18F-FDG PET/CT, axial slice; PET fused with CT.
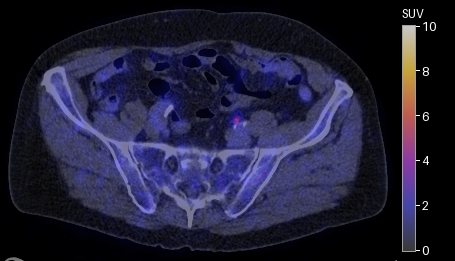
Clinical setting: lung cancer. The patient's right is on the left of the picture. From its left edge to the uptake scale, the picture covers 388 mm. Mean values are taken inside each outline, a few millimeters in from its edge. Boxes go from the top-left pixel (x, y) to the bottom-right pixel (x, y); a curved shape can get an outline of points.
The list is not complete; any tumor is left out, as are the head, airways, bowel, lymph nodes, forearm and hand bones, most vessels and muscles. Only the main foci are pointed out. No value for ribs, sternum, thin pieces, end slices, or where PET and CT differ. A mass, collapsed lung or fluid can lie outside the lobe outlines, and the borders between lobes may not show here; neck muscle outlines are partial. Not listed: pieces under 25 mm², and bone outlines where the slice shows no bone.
Pelvic level.
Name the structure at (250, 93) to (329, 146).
Left iliopsoas, SUVmean about 0.9.
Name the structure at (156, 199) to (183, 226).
Right deep back muscles, SUVmean about 0.9.
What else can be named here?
Left ilium: outline (335, 81) (345, 82) (352, 92) (335, 108) (328, 132) (314, 144) (284, 155) (252, 203) (235, 217) (227, 215) (226, 211) (252, 172) (258, 158) (256, 151) (283, 147) (309, 133) (329, 103); SUVmean about 1.7
Right iliac artery: (149, 102) to (171, 118)
Sacrum: (129, 142) to (257, 226); SUVmean about 1.5
Right ilium: outline (58, 65) (65, 68) (72, 98) (83, 118) (116, 141) (131, 142) (129, 156) (151, 194) (154, 204) (151, 212) (144, 212) (130, 197) (109, 147) (69, 118) (42, 84) (46, 71); SUVmean about 1.5
Left iliac artery: (241, 121) to (249, 130)
Left deep back muscles: (196, 208) to (222, 229); SUVmean about 0.8
Right gluteus maximus: (59, 167) to (137, 221); SUVmean about 0.7
Right iliac vein: (146, 119) to (160, 135)
Right gluteus minimus: (62, 114) to (71, 123)
Left gluteus maximus: (236, 188) to (342, 230); SUVmean about 0.8
Right iliopsoas: (72, 87) to (146, 138); SUVmean about 0.8
Right gluteus medius: (39, 99) to (117, 178); SUVmean about 0.9
Left gluteus medius: (266, 110) to (360, 190); SUVmean about 1.0
Left gluteus minimus: outline (340, 108) (343, 108) (343, 118) (334, 138) (322, 146) (313, 147) (329, 132) (333, 117)
Left iliac vein: (226, 131) to (251, 146); SUVmean about 1.4